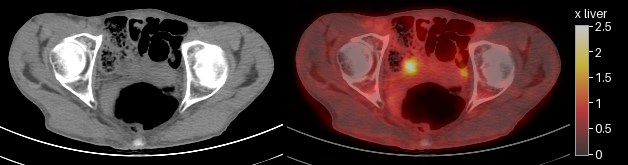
FDG PET/CT, transverse slice; left: CT; right: fused PET/CT.
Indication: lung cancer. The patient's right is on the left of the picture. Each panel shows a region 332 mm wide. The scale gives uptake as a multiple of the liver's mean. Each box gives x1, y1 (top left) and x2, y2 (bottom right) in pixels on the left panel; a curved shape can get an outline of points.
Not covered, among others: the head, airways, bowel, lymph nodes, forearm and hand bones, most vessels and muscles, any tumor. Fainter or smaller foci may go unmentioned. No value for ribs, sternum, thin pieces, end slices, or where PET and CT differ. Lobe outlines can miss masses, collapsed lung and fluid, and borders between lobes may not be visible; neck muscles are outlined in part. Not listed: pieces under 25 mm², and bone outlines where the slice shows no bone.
The slice passes through the pelvis.
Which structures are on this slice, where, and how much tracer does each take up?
| Structure | Location | Uptake |
|---|---|---|
| left external iliac or femoral artery | x1=197 y1=26 x2=204 y2=32 | - |
| right external iliac or femoral artery | x1=80 y1=21 x2=86 y2=26 | - |
| left external iliac or femoral vein | x1=187 y1=31 x2=195 y2=39 | - |
| right external iliac or femoral vein | x1=87 y1=25 x2=96 y2=33 | - |
| left gluteus maximus | outline 252,94 254,96 250,102 234,113 218,130 171,140 160,137 163,131 191,113 238,96 | mean uptake 0.3 times the liver's |
| right gluteus maximus | x1=28 y1=89 x2=115 y2=138 | mean uptake 0.4 times the liver's |
| left gluteus medius | x1=236 y1=48 x2=269 y2=95 | mean uptake 0.3 times the liver's |
| right gluteus medius | x1=9 y1=39 x2=34 y2=86 | mean uptake 0.4 times the liver's |
| left gluteus minimus | x1=224 y1=43 x2=252 y2=90 | mean uptake 0.3 times the liver's |
| right gluteus minimus | x1=29 y1=42 x2=53 y2=82 | - |
| left iliopsoas | x1=196 y1=25 x2=236 y2=42 | mean uptake 0.3 times the liver's |
| right iliopsoas | x1=43 y1=15 x2=84 y2=34 | mean uptake 0.4 times the liver's |
| left hip bone around the acetabulum | x1=181 y1=41 x2=225 y2=110 | mean uptake 0.5 times the liver's |
| right hip bone around the acetabulum | x1=57 y1=33 x2=101 y2=105 | mean uptake 0.6 times the liver's |
| coccyx or lowest sacrum | x1=134 y1=140 x2=140 y2=145 | - |
| left femur | x1=195 y1=53 x2=225 y2=82 | - |
| right femur | x1=50 y1=41 x2=84 y2=78 | mean uptake 0.2 times the liver's |
Further areas of uptake in the abdomen or pelvis: x1=119 y1=62 x2=126 y2=71; peak above 2.5 times the liver's mean, the top of the scale.